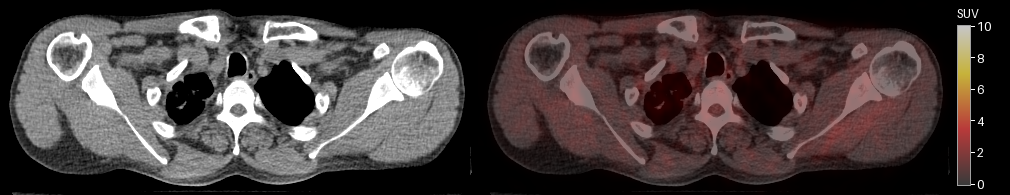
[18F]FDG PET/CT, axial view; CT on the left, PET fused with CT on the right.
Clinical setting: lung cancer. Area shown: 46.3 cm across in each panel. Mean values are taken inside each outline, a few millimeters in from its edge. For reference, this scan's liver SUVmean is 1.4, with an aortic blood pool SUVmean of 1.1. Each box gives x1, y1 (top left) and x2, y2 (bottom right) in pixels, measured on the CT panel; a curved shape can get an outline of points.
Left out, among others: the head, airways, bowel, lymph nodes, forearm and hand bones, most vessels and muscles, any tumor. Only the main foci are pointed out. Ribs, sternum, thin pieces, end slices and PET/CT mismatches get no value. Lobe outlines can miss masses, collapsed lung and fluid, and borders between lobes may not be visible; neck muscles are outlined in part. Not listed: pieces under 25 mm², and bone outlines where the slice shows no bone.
Level of the thoracic inlet.
The left upper lobe is at x1=255 y1=62 x2=314 y2=124, SUVmean about 0.3, well below the liver. Left deep back muscles x1=242 y1=125 x2=274 y2=155: SUVmean about 0.8. Right deep back muscles, x1=196 y1=124 x2=232 y2=153, SUVmean about 0.8. Left clavicle x1=264 y1=22 x2=318 y2=41: SUVmean about 0.5. Right clavicle x1=177 y1=16 x2=219 y2=41: SUVmean about 0.7. Left humerus x1=391 y1=42 x2=442 y2=96: SUVmean about 0.5. Right humerus x1=46 y1=31 x2=91 y2=81: SUVmean about 0.4. Left scapula, outline 385,72 389,72 402,93 402,99 388,101 332,141 331,147 324,144 311,157 310,153 327,138 339,134 361,115 375,79 and x1=373 y1=44 x2=388 y2=59, SUVmean about 1.1. Right scapula, outline 95,65 99,66 118,108 165,162 144,145 117,110 98,104 82,88 83,77, SUVmean about 1.0. Vertebra outline 236,82 251,90 254,96 252,109 268,124 249,121 240,128 237,139 233,128 223,119 216,118 224,109 225,90 and x1=233 y1=147 x2=238 y2=153: SUVmean about 1.2. The right ribs are at x1=167 y1=62 x2=186 y2=79 and x1=147 y1=88 x2=160 y2=104 and x1=215 y1=94 x2=220 y2=104 and x1=153 y1=122 x2=174 y2=136. Left ribs at x1=293 y1=64 x2=309 y2=83 and x1=315 y1=94 x2=328 y2=112 and x1=256 y1=97 x2=262 y2=106 and x1=290 y1=127 x2=314 y2=139.